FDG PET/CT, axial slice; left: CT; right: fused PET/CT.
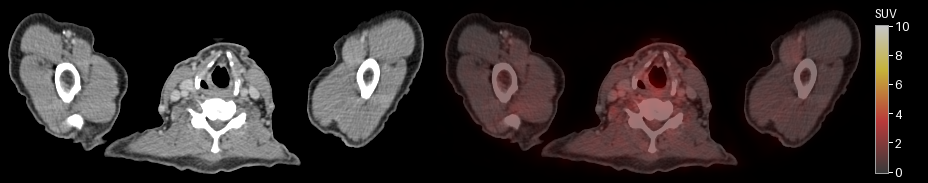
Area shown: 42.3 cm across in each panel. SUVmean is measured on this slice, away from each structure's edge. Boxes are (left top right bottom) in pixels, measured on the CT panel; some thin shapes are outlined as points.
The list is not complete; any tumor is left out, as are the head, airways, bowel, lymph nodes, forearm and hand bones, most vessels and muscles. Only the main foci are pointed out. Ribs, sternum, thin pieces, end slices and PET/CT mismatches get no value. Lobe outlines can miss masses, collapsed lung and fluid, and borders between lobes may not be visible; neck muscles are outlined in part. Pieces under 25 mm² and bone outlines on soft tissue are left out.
The slice passes through the middle of the neck.
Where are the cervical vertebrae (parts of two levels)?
At (211 100 228 109) and outline 206,101 210,102 216,115 225,114 230,102 234,104 234,111 227,119 204,117 216,132 238,115 245,114 239,126 230,127 216,138 216,151 212,150 214,137 205,128 192,124 189,110 201,115 202,104.
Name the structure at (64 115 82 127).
Right scapula.
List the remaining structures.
Left humerus: (357 58 379 99); SUVmean 0.8
Right deep back muscles (part): (183 135 205 149)
Left deep back muscles (part): (223 136 239 151)
Right humerus: (55 62 79 103); SUVmean 0.9